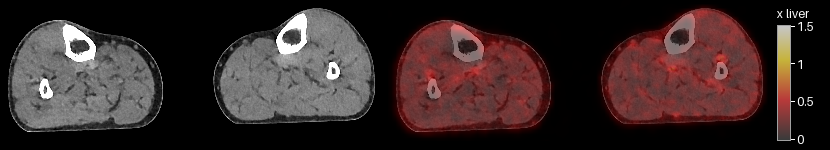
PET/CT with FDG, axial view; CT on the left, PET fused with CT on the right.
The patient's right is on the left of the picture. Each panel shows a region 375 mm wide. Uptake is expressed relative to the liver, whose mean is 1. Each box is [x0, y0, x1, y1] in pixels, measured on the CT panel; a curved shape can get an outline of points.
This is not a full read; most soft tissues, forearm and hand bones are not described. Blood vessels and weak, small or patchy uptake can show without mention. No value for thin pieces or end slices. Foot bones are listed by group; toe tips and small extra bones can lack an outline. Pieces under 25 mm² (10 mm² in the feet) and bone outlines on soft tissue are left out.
Lower legs.
Anatomy and uptake:
Left fibula: [327, 61, 339, 79]
Right fibula: [39, 78, 52, 97]
Left tibia: [276, 14, 307, 54]; mean uptake 0.1 times the liver's
Right tibia: [62, 24, 95, 62]; mean uptake 0.1 times the liver's